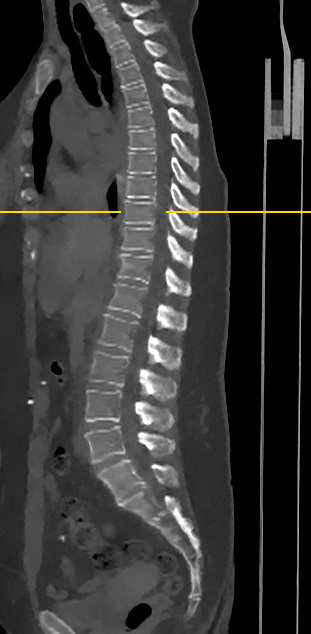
The yellow line on this side view shows where the following axial slice lies.
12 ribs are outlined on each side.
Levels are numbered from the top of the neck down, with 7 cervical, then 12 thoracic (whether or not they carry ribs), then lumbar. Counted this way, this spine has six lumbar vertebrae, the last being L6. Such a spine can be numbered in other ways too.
The line runs through the body of T10.
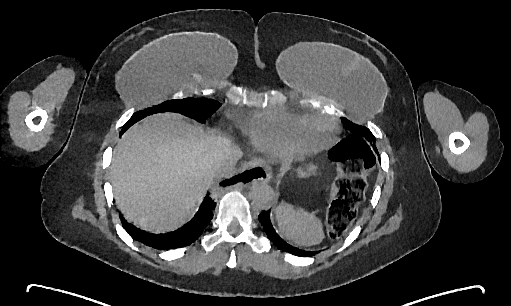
CT, axial slice, soft-tissue window.
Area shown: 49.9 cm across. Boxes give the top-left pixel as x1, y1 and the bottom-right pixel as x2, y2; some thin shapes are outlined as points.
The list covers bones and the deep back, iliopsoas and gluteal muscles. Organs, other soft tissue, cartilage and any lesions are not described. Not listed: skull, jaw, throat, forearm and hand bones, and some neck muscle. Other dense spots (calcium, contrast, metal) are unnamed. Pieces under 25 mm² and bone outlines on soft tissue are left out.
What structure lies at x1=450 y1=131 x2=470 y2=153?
Left humerus.
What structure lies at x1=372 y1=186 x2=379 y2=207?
Left 8th rib.
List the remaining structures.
Left 5th rib: x1=324 y1=106 x2=344 y2=114
Right 10th rib: x1=158 y1=247 x2=188 y2=259 and x1=201 y1=235 x2=208 y2=244
Right humerus: x1=24 y1=108 x2=46 y2=132
Part of T9: x1=227 y1=256 x2=235 y2=267
Left 7th rib: x1=381 y1=152 x2=388 y2=171
Right deep back muscles: x1=181 y1=245 x2=228 y2=270
Right 5th rib: x1=175 y1=92 x2=182 y2=96
Left 9th rib: x1=337 y1=226 x2=359 y2=251
Right 7th rib: x1=103 y1=148 x2=111 y2=168
Left deep back muscles: x1=237 y1=246 x2=285 y2=274
Right 6th rib: x1=115 y1=109 x2=133 y2=127
Left 10th rib: x1=282 y1=253 x2=314 y2=265 and x1=260 y1=236 x2=270 y2=250
Right 9th rib: x1=117 y1=225 x2=137 y2=250
Right 8th rib: x1=104 y1=183 x2=111 y2=207
T10 vertebra: x1=204 y1=193 x2=266 y2=252
Left 6th rib: x1=368 y1=122 x2=382 y2=137
Sternum: x1=241 y1=91 x2=267 y2=105